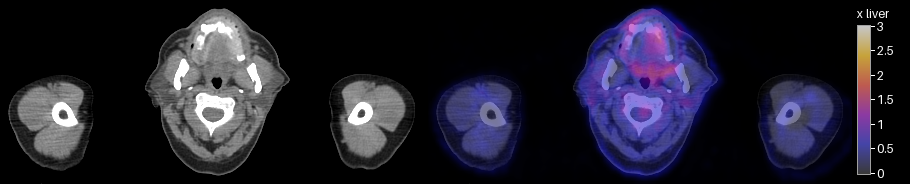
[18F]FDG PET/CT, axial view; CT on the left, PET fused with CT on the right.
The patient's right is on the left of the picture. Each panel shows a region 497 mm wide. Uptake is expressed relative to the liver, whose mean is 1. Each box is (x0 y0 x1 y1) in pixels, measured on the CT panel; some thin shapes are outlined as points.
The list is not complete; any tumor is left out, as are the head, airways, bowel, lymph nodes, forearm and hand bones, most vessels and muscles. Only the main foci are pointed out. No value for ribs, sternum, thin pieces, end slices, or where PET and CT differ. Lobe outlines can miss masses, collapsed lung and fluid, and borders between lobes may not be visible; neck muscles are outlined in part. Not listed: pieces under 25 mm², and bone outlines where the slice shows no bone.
Level of the upper cervical spine.
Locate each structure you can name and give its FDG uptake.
Structures:
Left humerus: (349 102 372 124); mean uptake 0.5 times the liver's
Right humerus: (52 102 75 125); mean uptake 0.2 times the liver's
Cervical vertebra: (196 93 234 134)
Focal uptake at the level of the upper neck, left of the midline, in front of the spine, at (220 67 245 76): peak uptake 1.5 times the liver's mean. A focus of increased uptake lies at the level of the upper neck, over 4 cm in front of the spine, at (228 33 232 42); peak uptake 1.4 times the liver's mean. Focal uptake at the level of the upper neck, near the midline, in front of the spine, at (208 69 213 72): peak uptake 1.4 times the liver's mean.